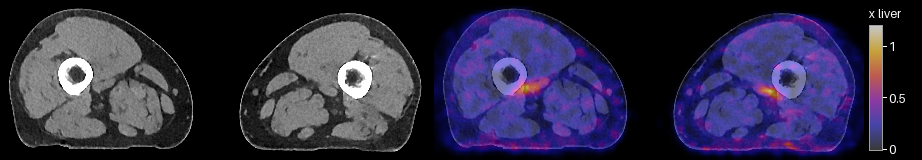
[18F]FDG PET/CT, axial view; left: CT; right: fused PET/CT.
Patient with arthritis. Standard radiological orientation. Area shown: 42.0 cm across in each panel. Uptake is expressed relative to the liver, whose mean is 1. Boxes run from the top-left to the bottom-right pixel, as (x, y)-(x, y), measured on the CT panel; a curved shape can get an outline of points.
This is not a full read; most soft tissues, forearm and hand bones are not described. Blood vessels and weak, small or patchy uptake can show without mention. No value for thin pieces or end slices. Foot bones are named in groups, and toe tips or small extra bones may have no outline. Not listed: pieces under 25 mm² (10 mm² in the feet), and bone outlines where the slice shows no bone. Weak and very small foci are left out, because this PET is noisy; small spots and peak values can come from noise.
Thighs.
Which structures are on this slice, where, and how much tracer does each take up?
The left femur is at (338, 60)-(372, 98), mean uptake 0.1 times the liver's. The right femur is at (58, 56)-(92, 94), mean uptake 0.2 times the liver's.